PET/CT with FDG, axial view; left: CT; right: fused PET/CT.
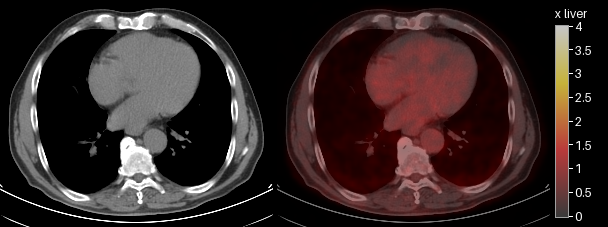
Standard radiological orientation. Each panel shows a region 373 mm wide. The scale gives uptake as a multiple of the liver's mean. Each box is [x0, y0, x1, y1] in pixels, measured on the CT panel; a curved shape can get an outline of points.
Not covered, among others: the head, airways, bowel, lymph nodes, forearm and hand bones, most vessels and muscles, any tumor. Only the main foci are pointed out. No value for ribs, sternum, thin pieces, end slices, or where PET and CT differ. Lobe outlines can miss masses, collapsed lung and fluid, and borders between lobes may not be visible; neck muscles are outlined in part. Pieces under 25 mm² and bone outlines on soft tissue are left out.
Chest.
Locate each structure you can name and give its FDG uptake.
| Structure | Location | Uptake |
|---|---|---|
| left lower lobe | [155, 116, 231, 185] | mean uptake 0.4 times the liver's |
| right lower lobe | [43, 111, 123, 192] | mean uptake 0.5 times the liver's |
| right middle lobe | [37, 30, 114, 143] | mean uptake 0.3 times the liver's |
| left upper lobe | [175, 29, 231, 124] | mean uptake 0.3 times the liver's |
| myocardium | outline 173,44 181,44 190,48 198,59 200,71 199,80 191,98 182,107 169,110 167,106 185,91 190,82 191,66 188,58 182,52 175,51 156,71 139,73 157,54 | mean uptake 0.5 times the liver's |
| left atrium | [112, 90, 166, 129] | mean uptake 0.8 times the liver's |
| right atrium | [87, 56, 127, 104] | mean uptake 0.8 times the liver's |
| left ventricle | [138, 52, 190, 105] | mean uptake 0.7 times the liver's |
| right ventricle | [113, 33, 172, 74] | mean uptake 0.6 times the liver's |
| aorta | [144, 129, 167, 152] | mean uptake 0.8 times the liver's |
| left deep back muscles | [144, 189, 178, 205] | mean uptake 0.3 times the liver's |
| right deep back muscles | [101, 190, 135, 207] | mean uptake 0.5 times the liver's |
| sternum | [117, 17, 144, 29] | - |
| vertebrae (parts of two levels) | [122, 148, 152, 175] and [121, 178, 163, 192] and [137, 191, 141, 202] | - |
| right ribs | [32, 65, 40, 93] and [31, 108, 37, 130] and [38, 146, 47, 170] and [119, 169, 122, 176] and [64, 190, 89, 200] | - |
| left ribs | [192, 29, 215, 49] and [226, 68, 235, 86] and [231, 102, 236, 122] and [226, 140, 234, 165] and [153, 169, 157, 177] and [184, 182, 212, 192] | - |